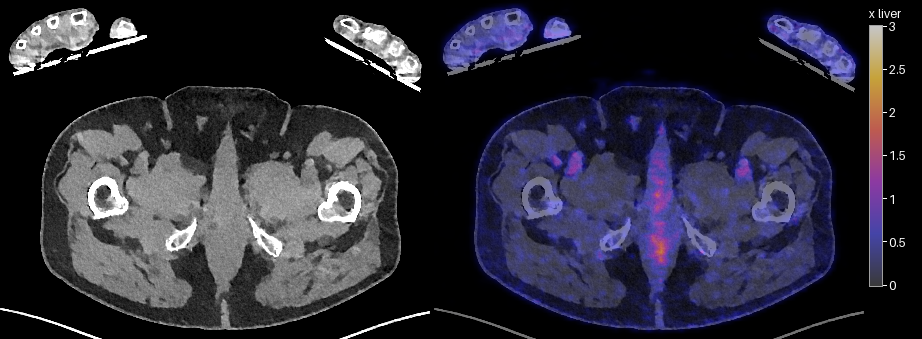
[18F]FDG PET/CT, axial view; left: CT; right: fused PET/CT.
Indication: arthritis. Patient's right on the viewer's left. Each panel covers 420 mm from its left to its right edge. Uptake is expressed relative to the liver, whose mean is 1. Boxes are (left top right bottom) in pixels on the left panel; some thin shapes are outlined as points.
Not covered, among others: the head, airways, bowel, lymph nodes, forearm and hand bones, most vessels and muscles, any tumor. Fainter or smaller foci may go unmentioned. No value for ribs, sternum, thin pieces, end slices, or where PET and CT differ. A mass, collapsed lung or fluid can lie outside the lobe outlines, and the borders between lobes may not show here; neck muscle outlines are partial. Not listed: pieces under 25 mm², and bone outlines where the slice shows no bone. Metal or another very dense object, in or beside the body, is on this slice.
The slice passes through the pelvis.
Left gluteus maximus (259 236 376 304): mean uptake 0.2 times the liver's. Right gluteus maximus (72 227 187 304): mean uptake 0.2 times the liver's. The left inferior pubic (ischiopubic) ramus and ischium are at outline 249,215 267,235 276,238 282,244 279,256 270,256 257,242 253,236, mean uptake 0.3 times the liver's. Right inferior pubic (ischiopubic) ramus and ischium (166 220 194 251): mean uptake 0.5 times the liver's. The left femur is at (318 180 362 222), mean uptake 0.3 times the liver's. Right femur (88 175 128 217): mean uptake 0.3 times the liver's.